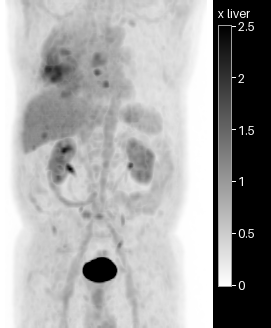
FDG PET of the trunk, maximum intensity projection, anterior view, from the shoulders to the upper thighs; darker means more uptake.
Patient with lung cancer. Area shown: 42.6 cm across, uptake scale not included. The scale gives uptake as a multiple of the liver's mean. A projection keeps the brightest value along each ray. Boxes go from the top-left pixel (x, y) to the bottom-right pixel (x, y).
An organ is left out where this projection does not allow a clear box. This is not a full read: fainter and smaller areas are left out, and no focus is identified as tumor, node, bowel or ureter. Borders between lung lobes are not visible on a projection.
[{"structure": "liver", "location": "(20, 89) to (111, 158)", "uptake": "projected value about 1.1 x the liver's mean"}, {"structure": "left kidney", "location": "(122, 139) to (153, 188)", "uptake": "peak uptake 1.9 times the liver's mean"}, {"structure": "right kidney", "location": "(41, 139) to (77, 188)", "uptake": "peak over 2.5 x liver, where the scale ends"}, {"structure": "urinary bladder", "location": "(81, 257) to (117, 283)", "uptake": "peak over 2.5 x liver, where the scale ends"}]
Increased uptake in the chest, right of the midline covers (43, 52) to (72, 83) (peak uptake 2.1 times the liver's mean).